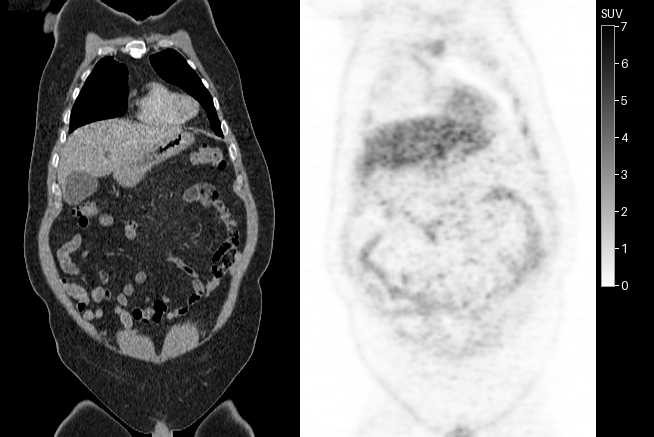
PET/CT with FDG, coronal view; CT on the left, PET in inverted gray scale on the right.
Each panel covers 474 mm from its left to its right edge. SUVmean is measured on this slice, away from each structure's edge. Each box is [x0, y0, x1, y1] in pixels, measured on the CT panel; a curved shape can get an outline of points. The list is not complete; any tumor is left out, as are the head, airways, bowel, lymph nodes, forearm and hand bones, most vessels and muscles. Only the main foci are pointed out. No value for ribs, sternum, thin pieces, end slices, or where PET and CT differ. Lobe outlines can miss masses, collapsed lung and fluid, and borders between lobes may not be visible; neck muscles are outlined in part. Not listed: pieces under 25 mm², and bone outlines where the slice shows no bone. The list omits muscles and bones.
The plane lies in the front part of the trunk.
Gallbladder, [65, 171, 97, 203], SUVmean 1.1. Liver [57, 120, 181, 194]: SUVmean 3.2. Right middle lobe, [70, 86, 127, 130], SUVmean 0.5. Left upper lobe, outline 164,51 175,51 179,54 194,71 207,93 210,94 219,128 221,129 221,136 211,128 208,113 196,98 175,83 167,82 157,74 150,61 150,56, SUVmean 0.3. Right upper lobe, [84, 58, 127, 87], SUVmean 0.5. Stomach outline 180,131 188,131 193,137 193,142 183,151 180,151 174,157 166,158 155,164 134,183 124,183 115,177 115,174 123,171 131,163 144,156 146,152 152,150 157,144 172,139: SUVmean 2.2; within 1 cm of its outline or inside it: peak SUV 4.8 in this picture. The myocardium is at [173, 94, 199, 119], SUVmean 1.8. The left ventricle is at [183, 101, 194, 113]. The right ventricle is at [136, 83, 185, 125], SUVmean 2.1.